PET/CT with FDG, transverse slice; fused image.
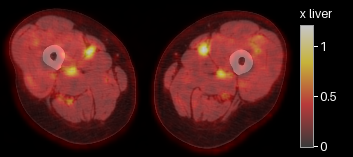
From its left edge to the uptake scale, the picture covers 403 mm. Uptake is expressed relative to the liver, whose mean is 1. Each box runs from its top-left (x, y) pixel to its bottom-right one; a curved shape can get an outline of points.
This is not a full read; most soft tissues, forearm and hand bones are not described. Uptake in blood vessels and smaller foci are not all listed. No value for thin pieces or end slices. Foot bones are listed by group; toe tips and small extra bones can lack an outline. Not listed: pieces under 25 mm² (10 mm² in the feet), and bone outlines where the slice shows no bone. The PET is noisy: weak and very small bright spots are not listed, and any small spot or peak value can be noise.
The slice passes through the thighs.
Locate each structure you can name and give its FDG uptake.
[{"structure": "left femur", "location": "(230, 49) to (252, 74)", "uptake": "mean uptake 0.2 times the liver's"}, {"structure": "right femur", "location": "(43, 45) to (64, 69)", "uptake": "mean uptake 0.2 times the liver's"}]